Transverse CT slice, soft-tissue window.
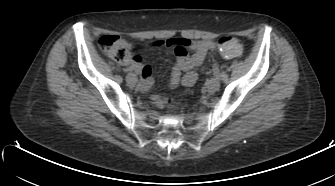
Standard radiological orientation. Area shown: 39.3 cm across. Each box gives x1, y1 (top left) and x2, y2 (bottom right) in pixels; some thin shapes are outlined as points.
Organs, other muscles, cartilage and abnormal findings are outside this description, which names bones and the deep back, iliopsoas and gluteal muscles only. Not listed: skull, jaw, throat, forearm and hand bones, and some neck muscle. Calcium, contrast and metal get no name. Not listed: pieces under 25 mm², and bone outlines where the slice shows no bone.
The slice passes through the pelvis.
On this slice:
Left ilium: outline 265,27 270,28 266,72 246,92 237,106 212,128 212,114 226,87 245,75 257,60
Right ilium: outline 76,23 82,24 82,38 92,65 100,74 118,85 124,95 130,114 128,126 110,109 99,90 82,73 73,30
Sacrum: outline 127,99 147,126 156,126 159,117 179,117 182,119 182,126 190,129 200,122 201,117 210,114 210,129 198,149 183,141 168,154 167,147 159,145 153,136 141,146 131,128 132,114
Left deep back muscles: x1=177 y1=147 x2=192 y2=158
Right deep back muscles: x1=145 y1=144 x2=164 y2=156
Left gluteus maximus: outline 276,103 283,108 278,122 215,151 204,151 204,145 209,140 243,116
Right gluteus maximus: outline 59,99 75,101 125,131 133,140 136,151 131,152 110,141 92,136 66,121 56,111 55,104
Left gluteus medius: outline 283,45 291,50 296,67 296,77 290,92 281,98 241,111 243,105 281,69
Right gluteus medius: outline 56,45 62,47 62,67 65,72 103,103 105,110 97,109 76,98 58,95 51,90 47,61
Left gluteus minimus: outline 272,38 277,38 282,43 278,68 263,86 251,92 269,66 269,45
Right gluteus minimus: outline 69,36 73,39 77,65 96,90 95,93 75,78 68,69 66,40
Left iliopsoas: outline 257,38 261,44 251,67 238,79 229,80 231,66 251,53
Right iliopsoas: outline 89,44 112,68 118,80 110,79 96,69 89,55